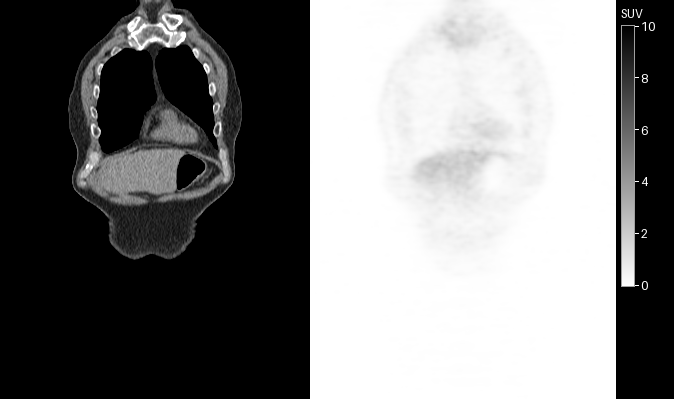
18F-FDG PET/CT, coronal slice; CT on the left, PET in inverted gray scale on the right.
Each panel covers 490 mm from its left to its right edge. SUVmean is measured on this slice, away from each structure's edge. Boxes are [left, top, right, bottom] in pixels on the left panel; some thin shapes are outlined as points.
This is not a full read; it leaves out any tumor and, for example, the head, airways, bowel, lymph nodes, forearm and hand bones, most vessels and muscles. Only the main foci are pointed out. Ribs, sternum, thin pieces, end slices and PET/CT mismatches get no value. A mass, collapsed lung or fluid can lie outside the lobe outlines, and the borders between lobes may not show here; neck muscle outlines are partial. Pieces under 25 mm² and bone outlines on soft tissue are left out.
The plane lies in the front part of the trunk.
Liver, [96, 148, 185, 196], mean SUV 1.6. Middle lobe of the right lung, [96, 107, 145, 151], mean SUV 0.3. The upper lobe of the left lung is at [155, 45, 215, 145], mean SUV 0.3. Upper lobe of the right lung [96, 49, 153, 110]: mean SUV 0.3. The stomach with its contents is at [176, 154, 206, 190], mean SUV 0.3. The heart muscle is at [194, 131, 197, 136]. Right ventricle, [150, 109, 196, 143], mean SUV 1.2. Left clavicle [162, 13, 181, 29]: mean SUV 0.8. Right clavicle: [127, 17, 139, 31]. Sternum: [132, 22, 171, 50]. Right ribs: [96, 64, 101, 74] and [93, 86, 97, 96] and [90, 107, 95, 117] and [91, 126, 93, 136]. The left ribs are at [193, 49, 198, 57] and [204, 64, 208, 72] and [209, 82, 215, 95] and [213, 103, 218, 111] and [214, 124, 220, 132].